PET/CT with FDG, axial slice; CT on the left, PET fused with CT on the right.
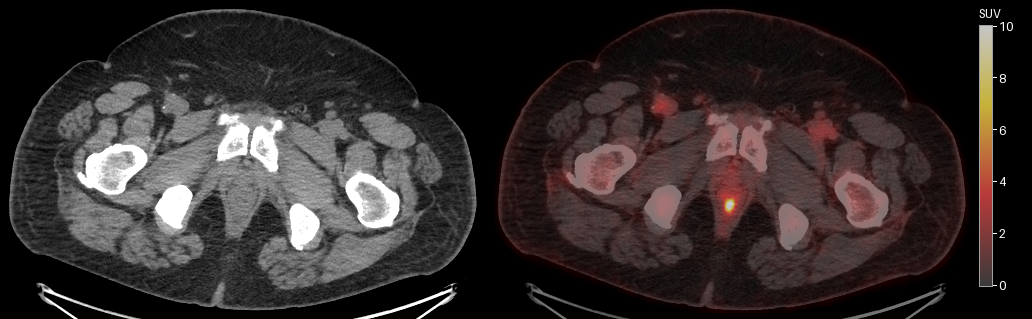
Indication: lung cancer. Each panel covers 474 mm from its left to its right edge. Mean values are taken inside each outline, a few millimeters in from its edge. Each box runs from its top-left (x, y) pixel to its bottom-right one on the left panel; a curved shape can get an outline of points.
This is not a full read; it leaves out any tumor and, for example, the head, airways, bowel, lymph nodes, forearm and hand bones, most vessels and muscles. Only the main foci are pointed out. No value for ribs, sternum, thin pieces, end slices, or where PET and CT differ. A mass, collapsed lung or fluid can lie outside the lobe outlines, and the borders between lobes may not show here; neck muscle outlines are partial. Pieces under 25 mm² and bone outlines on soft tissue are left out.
Pelvis.
Right femoral artery at (166, 98) to (175, 108). Right femoral vein at (175, 101) to (186, 112). Left gluteus maximus, (262, 231) to (406, 287), SUVmean 0.5. Right gluteus maximus (64, 191) to (199, 266): SUVmean 0.5. Left iliopsoas (349, 142) to (373, 168): SUVmean 0.7. Right iliopsoas, (124, 105) to (154, 140), SUVmean 0.5. The left pubic bone is at (250, 121) to (281, 174), SUVmean 1.3. Left ischium, (290, 204) to (318, 249), SUVmean 0.8. The right ischium is at (156, 185) to (191, 228), SUVmean 1.0. The right pubic bone is at (218, 115) to (248, 160), SUVmean 1.3. The left femur is at (345, 170) to (399, 227), SUVmean 1.2. Right femur (78, 144) to (147, 194): SUVmean 1.2.
There is also increased uptake at (235, 197) to (246, 213) (peak above SUV 10, the top of the scale), outside the named organs.